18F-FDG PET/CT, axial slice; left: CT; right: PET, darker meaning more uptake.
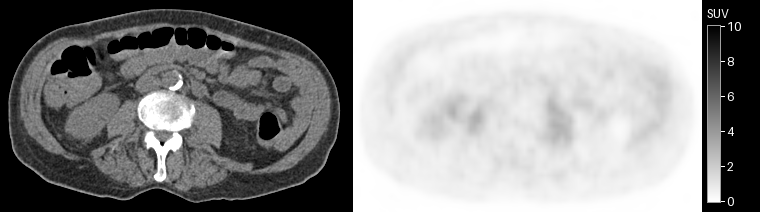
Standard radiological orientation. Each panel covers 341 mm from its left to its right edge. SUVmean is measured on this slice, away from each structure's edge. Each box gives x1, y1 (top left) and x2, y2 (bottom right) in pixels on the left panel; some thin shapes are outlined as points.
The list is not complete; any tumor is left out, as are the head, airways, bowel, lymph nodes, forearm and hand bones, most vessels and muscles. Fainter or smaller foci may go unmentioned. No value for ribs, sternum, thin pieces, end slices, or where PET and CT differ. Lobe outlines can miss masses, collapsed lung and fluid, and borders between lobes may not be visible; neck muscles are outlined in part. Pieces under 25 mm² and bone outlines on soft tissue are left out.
Abdomen.
[{"structure": "right kidney", "location": "x1=65 y1=94 x2=118 y2=138", "uptake": "SUVmean 2.0"}, {"structure": "aorta", "location": "x1=162 y1=69 x2=181 y2=87", "uptake": "SUVmean 1.3"}, {"structure": "inferior vena cava", "location": "x1=136 y1=74 x2=160 y2=92", "uptake": "SUVmean 1.1"}, {"structure": "left deep back muscles", "location": "x1=167 y1=149 x2=223 y2=189", "uptake": "SUVmean 0.9"}, {"structure": "right deep back muscles", "location": "x1=99 y1=146 x2=154 y2=184", "uptake": "SUVmean 0.9"}, {"structure": "left psoas", "location": "x1=196 y1=103 x2=220 y2=144", "uptake": "SUVmean 2.6"}, {"structure": "right psoas", "location": "x1=107 y1=100 x2=137 y2=135", "uptake": "SUVmean 2.4"}, {"structure": "vertebrae (parts of two levels)", "location": "x1=138 y1=94 x2=189 y2=130 and x1=173 y1=133 x2=181 y2=147 and outline 148,136 154,137 161,146 173,137 175,139 177,148 170,148 164,156 164,178 161,181 155,178 158,172 158,154 151,145 147,147"}]